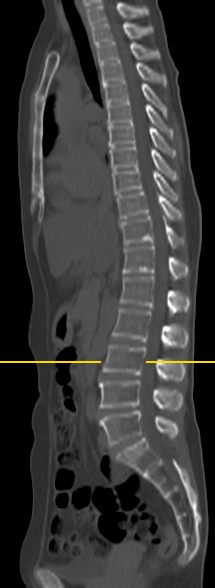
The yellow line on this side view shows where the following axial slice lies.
Level: L3.
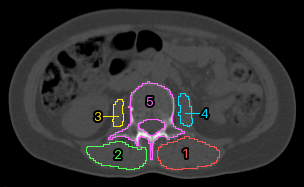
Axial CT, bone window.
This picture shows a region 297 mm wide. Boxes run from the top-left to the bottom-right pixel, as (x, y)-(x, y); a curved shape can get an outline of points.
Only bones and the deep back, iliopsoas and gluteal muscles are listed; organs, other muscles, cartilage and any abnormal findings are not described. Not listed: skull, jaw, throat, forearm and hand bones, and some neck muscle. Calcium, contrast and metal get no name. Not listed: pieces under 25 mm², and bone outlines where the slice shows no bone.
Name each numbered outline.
1: left paraspinal muscles
2: right paraspinal muscles
3: right psoas muscle
4: left psoas muscle
5: L3